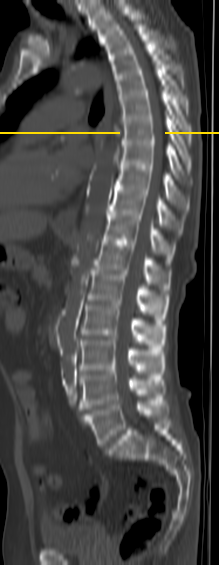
The yellow line on this side view shows where the following axial slice lies.
Level: T7.
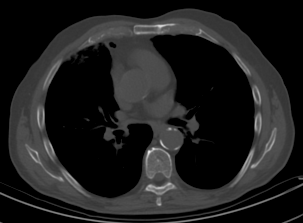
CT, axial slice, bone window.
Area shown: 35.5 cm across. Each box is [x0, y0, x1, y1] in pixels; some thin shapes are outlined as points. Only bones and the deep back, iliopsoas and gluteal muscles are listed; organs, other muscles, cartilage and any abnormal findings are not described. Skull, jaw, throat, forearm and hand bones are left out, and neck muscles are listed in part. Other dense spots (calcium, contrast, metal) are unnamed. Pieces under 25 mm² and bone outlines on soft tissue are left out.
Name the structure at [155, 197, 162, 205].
Part of T6.
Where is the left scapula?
At [251, 128, 276, 168].
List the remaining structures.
Right 3rd rib: [82, 38, 92, 46]
Right deep back muscles: [133, 193, 154, 205]
Right 6th rib: [44, 141, 55, 160]
Sternum: [133, 25, 159, 34]
Right scapula: [26, 145, 63, 180]
Left 6th rib: [254, 114, 261, 134]
T7 vertebra: [145, 148, 171, 178] and [145, 182, 176, 195]
Left 4th rib: [233, 54, 249, 75]
Left 3rd rib: [197, 30, 216, 42]
Right 7th rib: [62, 170, 88, 196]
Left deep back muscles: [164, 192, 190, 204]
Right 5th rib: [37, 107, 43, 129]
Left 7th rib: [230, 149, 253, 186]
Right 4th rib: [43, 61, 59, 89]
Left 5th rib: [252, 87, 260, 105]